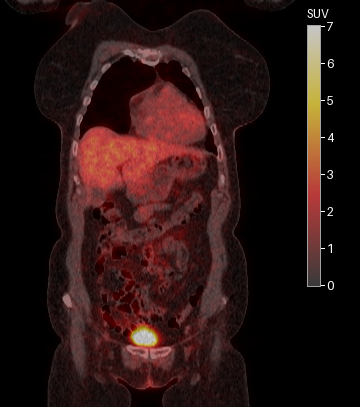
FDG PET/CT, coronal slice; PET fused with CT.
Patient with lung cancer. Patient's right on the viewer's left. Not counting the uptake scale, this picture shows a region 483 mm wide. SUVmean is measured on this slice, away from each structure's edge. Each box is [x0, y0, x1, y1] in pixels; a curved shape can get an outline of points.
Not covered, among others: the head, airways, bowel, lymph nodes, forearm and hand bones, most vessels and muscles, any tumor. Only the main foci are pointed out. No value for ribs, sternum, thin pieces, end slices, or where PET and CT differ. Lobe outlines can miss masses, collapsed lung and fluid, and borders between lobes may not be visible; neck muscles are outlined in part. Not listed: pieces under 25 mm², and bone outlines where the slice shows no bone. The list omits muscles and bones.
The plane lies in the front part of the trunk.
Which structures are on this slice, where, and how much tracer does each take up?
The urinary bladder is at [133, 330, 156, 346], peak above SUV 7, the top of the scale. Gallbladder, [90, 189, 104, 205], SUVmean 1.1. Liver, [77, 126, 189, 207], SUVmean 2.6. Right middle lobe, [80, 88, 139, 132], SUVmean 0.4. The left upper lobe is at outline 170,62 178,64 181,74 192,84 201,108 198,108 193,99 175,83 161,78 156,68 157,66 167,66 and [205, 133, 214, 149], SUVmean 0.4. The right upper lobe is at [97, 58, 154, 89], SUVmean 0.3. The stomach is at [126, 150, 205, 203], SUVmean 1.4. Myocardium at [180, 107, 204, 140]. Left ventricle: [194, 128, 198, 136]. Right ventricle, [138, 86, 190, 142], SUVmean 1.7.